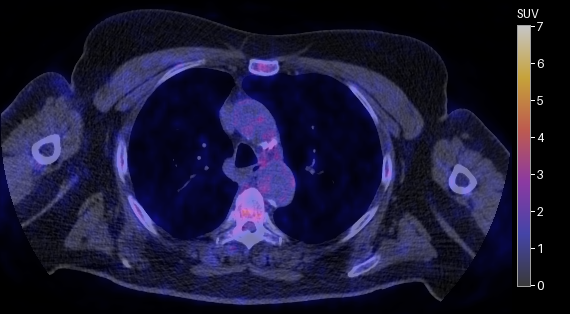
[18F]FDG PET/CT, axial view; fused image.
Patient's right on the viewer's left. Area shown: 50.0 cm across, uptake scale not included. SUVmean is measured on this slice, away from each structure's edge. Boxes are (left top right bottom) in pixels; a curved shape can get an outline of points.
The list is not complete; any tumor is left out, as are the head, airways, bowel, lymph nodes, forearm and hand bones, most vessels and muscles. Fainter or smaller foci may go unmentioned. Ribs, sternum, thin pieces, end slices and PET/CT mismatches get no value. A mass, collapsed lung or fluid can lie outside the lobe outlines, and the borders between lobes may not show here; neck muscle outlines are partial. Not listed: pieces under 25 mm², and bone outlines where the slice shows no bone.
Thoracic level.
On this slice:
Left lower lobe: (274 201 350 242); SUVmean 0.5
Right lower lobe: (164 190 234 237); SUVmean 0.5
Left upper lobe: (244 75 380 223); SUVmean 0.4
Right upper lobe: (129 69 236 226); SUVmean 0.5
Aorta: (258 161 294 205) and (235 100 276 143); SUVmean 1.5
Left deep back muscles: (254 243 293 268); SUVmean 0.8
Right deep back muscles: (203 243 243 266); SUVmean 1.0
Left humerus: (449 165 476 193); SUVmean 1.0
Right humerus: (31 134 60 163); SUVmean 1.1
Left scapula: (349 257 378 276)
Sternum: (248 59 278 75)
Vertebra: (217 189 280 246); SUVmean 2.2
Right ribs: (158 63 197 83) and (117 143 126 182) and (129 197 157 234) and (223 214 232 228)
Left ribs: (349 86 377 123) and (381 155 390 191) and (340 207 376 242) and (265 216 283 238)